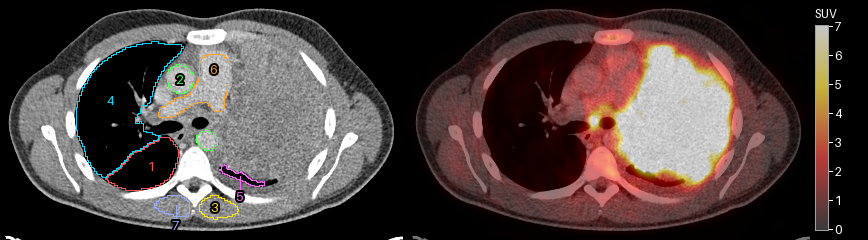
[18F]FDG PET/CT, transverse slice; CT on the left, PET fused with CT on the right.
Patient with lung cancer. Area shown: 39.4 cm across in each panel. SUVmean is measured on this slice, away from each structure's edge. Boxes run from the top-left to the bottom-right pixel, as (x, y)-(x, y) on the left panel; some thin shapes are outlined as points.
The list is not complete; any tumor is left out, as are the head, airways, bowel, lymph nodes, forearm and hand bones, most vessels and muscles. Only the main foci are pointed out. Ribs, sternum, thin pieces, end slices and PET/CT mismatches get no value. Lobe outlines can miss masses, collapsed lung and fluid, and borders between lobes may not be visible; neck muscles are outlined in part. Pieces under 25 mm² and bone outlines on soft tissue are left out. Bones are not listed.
The slice passes through the chest.
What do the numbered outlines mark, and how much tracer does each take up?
1: right lower lobe, SUVmean about 0.5
2: aorta, SUVmean about 1.5
3: left deep back muscles, SUVmean about 1.1
4: right upper lobe, SUVmean about 0.4
5: left lower lobe
6: pulmonary artery, SUVmean about 1.8
7: right deep back muscles, SUVmean about 1.1
An area of increased uptake lies in the chest, left of the midline, next to the pulmonary artery, covering (179, 43)-(327, 188); peak over SUV 7, where the scale ends.